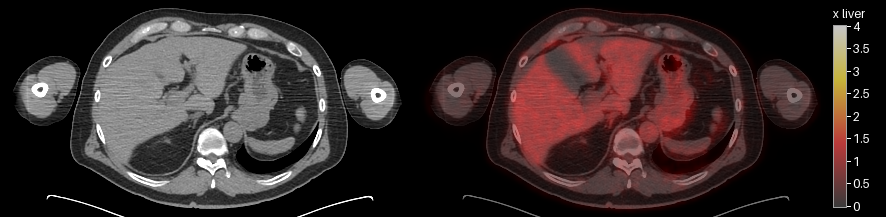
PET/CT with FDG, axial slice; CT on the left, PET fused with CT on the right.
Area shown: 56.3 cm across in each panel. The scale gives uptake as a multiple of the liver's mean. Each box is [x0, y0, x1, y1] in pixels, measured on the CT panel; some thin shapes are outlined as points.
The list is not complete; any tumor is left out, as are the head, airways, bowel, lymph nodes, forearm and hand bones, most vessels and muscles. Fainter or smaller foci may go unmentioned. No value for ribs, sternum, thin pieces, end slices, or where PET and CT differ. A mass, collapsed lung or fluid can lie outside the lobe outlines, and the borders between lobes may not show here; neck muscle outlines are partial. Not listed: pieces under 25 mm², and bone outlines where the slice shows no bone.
Level of the lung bases and upper abdomen.
On this slice:
- Right adrenal gland: [189, 112, 202, 128]
- Liver: [100, 37, 246, 163]; here 0.9 times the whole liver's mean
- Left lower lobe: outline 315,128 314,137 300,159 280,171 267,174 252,173 237,160 237,152 242,145 254,160 263,162 277,160 293,151; mean uptake 0.3 times the liver's
- Spleen: [249, 138, 293, 153] and [296, 110, 302, 118]
- Stomach: [233, 54, 277, 130]; mean uptake 0.9 times the liver's
- Aorta: [223, 122, 241, 143]; mean uptake 0.9 times the liver's
- Inferior vena cava: [190, 106, 203, 110]
- Portal and splenic vein: outline 188,64 191,64 194,87 184,99 171,103 166,98 177,90 188,86 192,81 185,67; mean uptake 0.6 times the liver's
- Left deep back muscles: [217, 171, 253, 193]; mean uptake 0.3 times the liver's
- Right deep back muscles: [171, 170, 208, 192]; mean uptake 0.3 times the liver's
- Left humerus: [371, 88, 385, 102]; mean uptake 0.2 times the liver's
- Right humerus: [31, 82, 48, 96]; mean uptake 0.3 times the liver's
- Vertebrae (parts of three levels): [199, 128, 220, 142] and [202, 145, 227, 154] and [198, 159, 206, 161] and [218, 159, 223, 162] and [197, 161, 225, 174] and [226, 172, 229, 176] and [212, 179, 214, 187]
- Right ribs: [103, 57, 111, 67] and [95, 91, 99, 101] and [96, 125, 104, 143] and outline 128,173 155,180 156,182 168,182 155,186 150,185 138,181
- Left ribs: [289, 47, 300, 56] and [314, 66, 319, 75] and [320, 99, 323, 110] and [314, 130, 320, 147] and [258, 172, 290, 184]